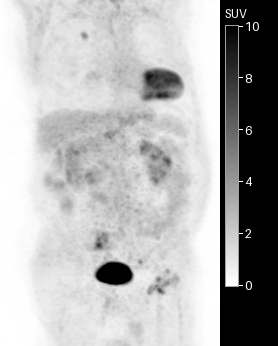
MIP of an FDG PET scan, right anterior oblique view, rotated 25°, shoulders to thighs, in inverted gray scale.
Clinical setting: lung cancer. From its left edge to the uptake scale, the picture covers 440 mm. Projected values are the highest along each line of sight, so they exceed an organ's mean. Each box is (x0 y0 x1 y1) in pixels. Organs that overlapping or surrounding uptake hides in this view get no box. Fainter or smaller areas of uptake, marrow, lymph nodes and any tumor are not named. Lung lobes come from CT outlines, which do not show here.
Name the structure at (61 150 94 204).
Right kidney, peak SUV 4.7 in this picture.
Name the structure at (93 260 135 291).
Urinary bladder, peak above SUV 10, the top of the scale.
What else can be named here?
Liver: (37 107 153 174); projected value about SUV 2.7
Left kidney: (135 138 179 192); peak SUV 6.8 in this picture
Heart: (103 65 186 115); peak SUV 9.6 in this picture
A focus of increased uptake lies over the left femur, at (155 287 165 294); peak SUV 7.1 in this picture. A focus of increased uptake lies over the liver, at (104 130 117 139); peak SUV 5.3 in this picture. A focus of increased uptake lies in the right lung field, in or next to the right upper lobe, at (80 31 88 39); peak SUV 4.6 in this picture. Focal uptake in the lower neck, right of the midline, at (109 0 116 5): peak SUV 4.1 in this picture. A focus of increased uptake lies in the lower neck, left of the midline, at (114 0 121 18); peak SUV 3.7 in this picture. A focus of increased uptake lies in the lower neck or upper chest, near the midline, at (107 11 115 34); peak SUV 3.1 in this picture.
Further increased uptake at (93 231 108 250) and (84 171 95 184) (brightest of these: peak SUV 8.0 in this picture) lies outside the named organs, though on this projection it may overlap them. There is also increased uptake at (162 281 170 286) on this projection (peak SUV 4.7 in this picture).